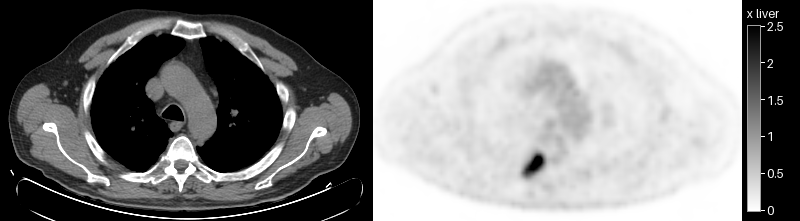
FDG PET/CT, transverse slice; CT on the left, PET in inverted gray scale on the right.
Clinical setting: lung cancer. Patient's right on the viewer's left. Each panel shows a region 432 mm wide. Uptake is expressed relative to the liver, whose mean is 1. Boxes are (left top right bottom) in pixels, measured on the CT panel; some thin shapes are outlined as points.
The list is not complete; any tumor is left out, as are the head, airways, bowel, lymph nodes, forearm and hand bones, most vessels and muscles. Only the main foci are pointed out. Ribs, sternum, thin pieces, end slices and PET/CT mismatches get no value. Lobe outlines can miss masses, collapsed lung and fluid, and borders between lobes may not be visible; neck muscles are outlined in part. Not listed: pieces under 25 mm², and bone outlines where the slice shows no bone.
Thoracic level.
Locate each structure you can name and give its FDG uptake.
| Structure | Location | Uptake |
|---|---|---|
| left lower lobe | (197 138 266 171) | mean uptake 0.3 times the liver's |
| left upper lobe | (199 38 282 149) | mean uptake 0.2 times the liver's |
| right upper lobe | (91 35 184 171) | mean uptake 0.3 times the liver's |
| aorta | (161 63 216 142) | mean uptake 0.7 times the liver's |
| left deep back muscles | (185 177 211 194) | mean uptake 0.3 times the liver's |
| right deep back muscles | (152 178 176 193) | mean uptake 0.4 times the liver's |
| left scapula | outline 317,127 324,128 325,133 313,137 304,153 277,171 269,185 256,188 258,182 299,156 | - |
| right scapula | outline 45,123 55,125 60,145 70,158 91,173 107,178 108,184 102,180 88,180 85,170 61,151 56,135 43,128 | - |
| sternum | (172 21 204 38) | - |
| vertebrae (parts of two levels) | (167 137 195 161) and (152 163 175 183) and (185 165 195 173) and (195 173 210 182) and (171 174 188 190) | mean uptake 0.5 times the liver's |
| right ribs | (108 40 132 63) and (84 82 93 109) and (86 133 103 161) and (123 167 156 181) | - |
| left ribs | (240 45 262 68) and (277 84 287 101) and (284 111 294 129) and outline 275,148 279,152 272,162 245,179 214,180 195,163 196,158 200,165 217,173 238,173 260,162 | - |
Focal uptake in the chest, right of the midline, next to the spine and the right upper lobe, at (151 153 171 176): peak over 2.5 x liver, where the scale ends. At the edge of a vertebra, degenerative change or muscle can take up FDG; infection, inflammation or a tumor can look the same.